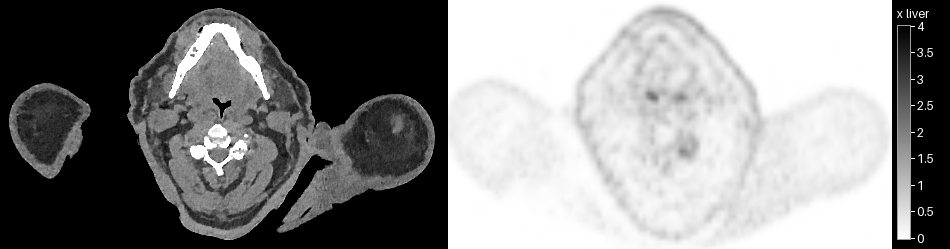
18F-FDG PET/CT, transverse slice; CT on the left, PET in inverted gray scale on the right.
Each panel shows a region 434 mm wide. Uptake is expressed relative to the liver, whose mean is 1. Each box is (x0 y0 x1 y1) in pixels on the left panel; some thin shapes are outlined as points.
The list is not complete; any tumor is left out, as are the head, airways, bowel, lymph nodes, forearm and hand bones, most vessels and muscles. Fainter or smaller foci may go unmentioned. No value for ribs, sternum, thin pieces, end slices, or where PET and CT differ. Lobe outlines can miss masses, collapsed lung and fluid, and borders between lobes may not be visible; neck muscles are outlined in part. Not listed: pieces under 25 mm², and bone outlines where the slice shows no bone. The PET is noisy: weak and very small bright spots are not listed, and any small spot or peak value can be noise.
Level of the upper cervical spine.
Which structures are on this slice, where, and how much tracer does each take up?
Cervical vertebrae (parts of two levels): (209 126 225 135) and outline 227,134 231,136 232,146 238,143 246,145 248,156 232,159 223,168 225,178 221,179 208,164 193,158 192,150 203,142 204,136 220,142
A focus of increased uptake lies at the level of the upper neck, right of the midline, in front of the spine, at (198 91 210 101); peak uptake 2.3 times the liver's mean.